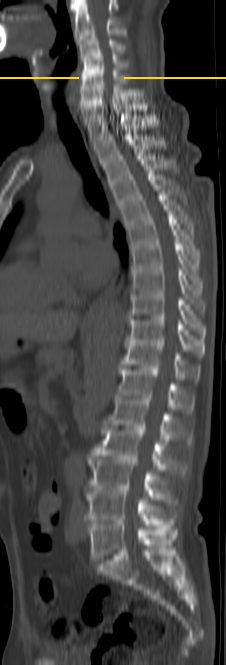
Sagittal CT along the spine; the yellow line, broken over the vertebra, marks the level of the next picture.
The line crosses the C5 vertebral body.
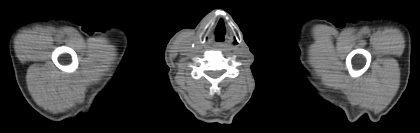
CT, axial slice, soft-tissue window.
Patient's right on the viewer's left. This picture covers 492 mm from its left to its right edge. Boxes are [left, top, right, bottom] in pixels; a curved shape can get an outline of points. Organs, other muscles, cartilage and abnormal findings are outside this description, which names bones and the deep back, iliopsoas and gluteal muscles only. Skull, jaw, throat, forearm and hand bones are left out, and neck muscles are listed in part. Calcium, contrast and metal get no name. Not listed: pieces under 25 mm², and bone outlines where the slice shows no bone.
[{"structure": "C5 vertebra", "location": "[190, 52, 237, 94]"}, {"structure": "left humerus", "location": "[347, 47, 370, 76]"}, {"structure": "right humerus", "location": "[52, 46, 77, 71]"}]